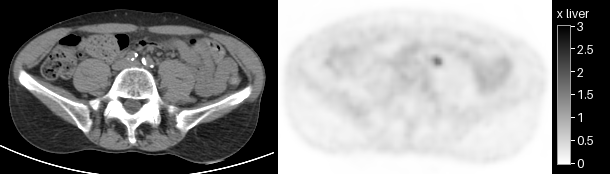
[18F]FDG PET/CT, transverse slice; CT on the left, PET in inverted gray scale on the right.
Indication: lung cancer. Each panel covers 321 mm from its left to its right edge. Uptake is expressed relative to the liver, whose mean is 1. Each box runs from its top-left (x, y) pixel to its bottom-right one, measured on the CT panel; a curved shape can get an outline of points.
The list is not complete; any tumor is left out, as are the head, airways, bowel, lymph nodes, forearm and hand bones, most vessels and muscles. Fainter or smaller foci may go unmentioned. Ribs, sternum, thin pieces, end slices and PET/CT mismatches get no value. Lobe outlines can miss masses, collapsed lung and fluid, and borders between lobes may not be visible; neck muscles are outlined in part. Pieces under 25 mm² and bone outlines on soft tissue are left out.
Lower abdomen, at the iliac crests.
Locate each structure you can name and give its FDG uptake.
The left common iliac artery is at (142, 56) to (153, 66). The right common iliac artery is at (127, 51) to (136, 60). Left common iliac vein at (129, 61) to (139, 65). Right common iliac vein: (116, 61) to (123, 68). Left deep back muscles, (139, 125) to (178, 149), mean uptake 0.3 times the liver's. Right deep back muscles, (91, 116) to (126, 147), mean uptake 0.3 times the liver's. Right gluteus medius: outline (35, 93) (57, 103) (69, 115) (71, 121) (66, 122) (61, 119) (46, 107) (35, 96). Left psoas (159, 61) to (191, 100): mean uptake 0.3 times the liver's. The right psoas is at (73, 59) to (109, 92), mean uptake 0.4 times the liver's. Right iliacus at (44, 83) to (72, 98). Left ilium outline (247, 88) (250, 91) (241, 101) (211, 112) (186, 131) (178, 127) (177, 119) (183, 111) (210, 106): mean uptake 0.4 times the liver's. The right ilium is at outline (21, 72) (51, 92) (84, 105) (90, 120) (89, 129) (83, 131) (56, 101) (22, 84) (19, 79), mean uptake 0.6 times the liver's. The sacrum is at (90, 100) to (98, 108). Vertebra, (104, 68) to (162, 142), mean uptake 0.6 times the liver's.